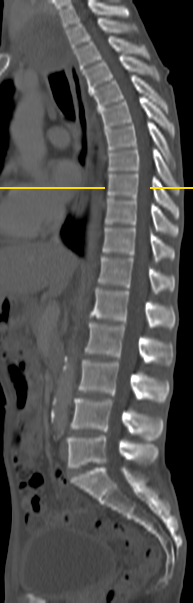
The yellow line on this side view shows where the following axial slice lies.
Level: T9.
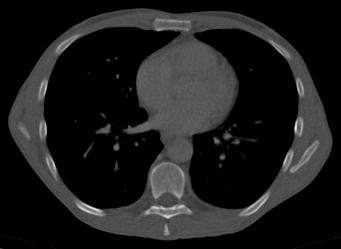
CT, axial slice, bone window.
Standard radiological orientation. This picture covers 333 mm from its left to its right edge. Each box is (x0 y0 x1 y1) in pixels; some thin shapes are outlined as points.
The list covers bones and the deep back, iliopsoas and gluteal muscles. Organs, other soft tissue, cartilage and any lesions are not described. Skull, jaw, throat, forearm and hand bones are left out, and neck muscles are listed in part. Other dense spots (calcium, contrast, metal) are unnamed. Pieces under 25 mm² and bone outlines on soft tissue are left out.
On this slice:
- Part of T8: (164 223 168 235)
- T9 vertebra: (151 162 183 199) and (138 205 193 218)
- Left 5th rib: (271 42 290 59)
- Left 6th rib: (297 79 304 96)
- Left 7th rib: (294 117 302 136)
- Left 8th rib: (283 150 293 172)
- Left 9th rib: (238 193 268 216)
- Right 5th rib: (55 36 77 53)
- Right 6th rib: (38 80 46 101)
- Right 7th rib: (40 120 46 139)
- Right 8th rib: (46 156 57 181)
- Right 9th rib: (77 200 105 216)
- Sternum: (155 19 190 30)
- Left scapula: (290 141 318 171)
- Right scapula: (19 125 28 138)
- Left deep back muscles: (172 217 223 233)
- Right deep back muscles: (117 216 162 235)